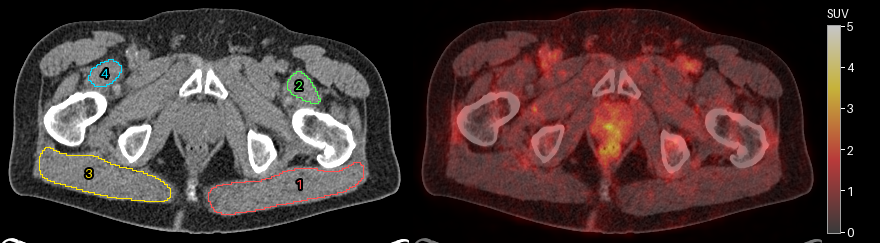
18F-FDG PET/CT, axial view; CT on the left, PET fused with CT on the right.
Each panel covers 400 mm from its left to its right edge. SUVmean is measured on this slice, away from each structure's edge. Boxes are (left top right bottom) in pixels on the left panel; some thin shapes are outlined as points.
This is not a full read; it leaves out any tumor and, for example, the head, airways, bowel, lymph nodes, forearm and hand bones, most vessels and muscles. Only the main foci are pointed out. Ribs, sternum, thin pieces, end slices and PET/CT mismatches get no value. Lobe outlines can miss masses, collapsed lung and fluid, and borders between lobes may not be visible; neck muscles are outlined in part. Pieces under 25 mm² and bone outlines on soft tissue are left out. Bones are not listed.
Pelvis.
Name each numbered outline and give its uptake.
1: left gluteus maximus, SUVmean 0.6
2: left iliopsoas, SUVmean 0.6
3: right gluteus maximus, SUVmean 0.6
4: right iliopsoas, SUVmean 0.8
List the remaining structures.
Left femoral artery: (277 61 286 70)
Right femoral artery: (127 47 136 57)
Left femoral vein: (264 61 272 70)